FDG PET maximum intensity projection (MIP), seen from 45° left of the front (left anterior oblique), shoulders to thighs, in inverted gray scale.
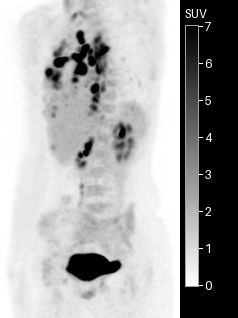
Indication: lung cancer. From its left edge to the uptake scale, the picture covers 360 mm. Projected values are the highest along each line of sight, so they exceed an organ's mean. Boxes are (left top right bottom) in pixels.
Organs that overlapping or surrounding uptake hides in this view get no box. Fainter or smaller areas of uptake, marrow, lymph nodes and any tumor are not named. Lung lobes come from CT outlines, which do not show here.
[{"structure": "liver", "location": "(47 91 115 167)", "uptake": "projected value about SUV 2.0"}, {"structure": "spleen", "location": "(115 101 151 137)", "uptake": "projected value about SUV 1.7"}, {"structure": "left kidney", "location": "(110 113 141 165)", "uptake": "peak above SUV 7, the top of the scale"}, {"structure": "right kidney", "location": "(71 132 98 174)", "uptake": "peak above SUV 7, the top of the scale"}, {"structure": "urinary bladder", "location": "(64 253 119 282)", "uptake": "peak above SUV 7, the top of the scale"}]
Increased uptake in the chest, right of the midline covers (50 31 111 95) (peak above SUV 7, the top of the scale). Focal uptake in the chest, right of the midline, at (90 96 100 111): peak above SUV 7, the top of the scale. There is a focus of increased uptake in the chest, right of the midline (peak SUV 4.3 in this picture), at (70 11 78 20). A focus of increased uptake lies in the lower neck or upper chest, near the midline, at (79 10 85 18); peak SUV 3.3 in this picture.
There is also increased uptake at (108 260 121 273) on this projection (peak above SUV 7, the top of the scale).